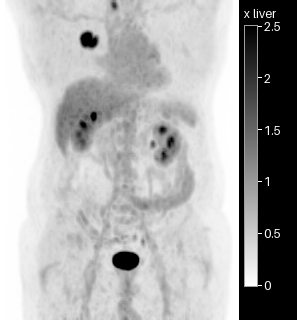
FDG PET of the trunk, maximum intensity projection, seen from the front, from the shoulders to the upper thighs; darker means more uptake.
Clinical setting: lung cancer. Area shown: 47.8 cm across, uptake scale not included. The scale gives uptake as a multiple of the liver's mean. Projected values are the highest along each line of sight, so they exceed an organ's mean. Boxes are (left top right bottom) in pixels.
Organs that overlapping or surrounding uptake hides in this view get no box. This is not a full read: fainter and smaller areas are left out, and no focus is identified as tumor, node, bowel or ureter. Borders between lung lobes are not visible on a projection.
[{"structure": "liver", "location": "(53 77 146 155)", "uptake": "projected value about 1.1 x the liver's mean"}, {"structure": "spleen", "location": "(151 98 197 130)", "uptake": "projected value about 0.7 x the liver's mean"}, {"structure": "right kidney", "location": "(66 107 106 153)", "uptake": "peak above 2.5 times the liver's mean, the top of the scale"}, {"structure": "left kidney", "location": "(149 119 182 168)", "uptake": "peak above 2.5 times the liver's mean, the top of the scale"}, {"structure": "urinary bladder", "location": "(110 249 140 273)", "uptake": "peak above 2.5 times the liver's mean, the top of the scale"}]
Focal uptake in the right lung field, in or next to the right lower lobe, at (79 32 98 48): peak above 2.5 times the liver's mean, the top of the scale. Focal uptake in the lower neck, right of the midline, at (111 2 117 10): peak uptake 2.0 times the liver's mean.